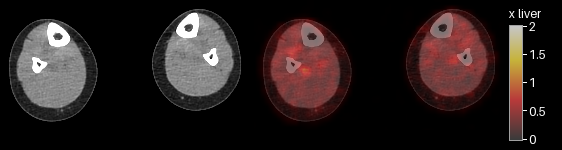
FDG PET/CT, axial view; CT on the left, PET fused with CT on the right.
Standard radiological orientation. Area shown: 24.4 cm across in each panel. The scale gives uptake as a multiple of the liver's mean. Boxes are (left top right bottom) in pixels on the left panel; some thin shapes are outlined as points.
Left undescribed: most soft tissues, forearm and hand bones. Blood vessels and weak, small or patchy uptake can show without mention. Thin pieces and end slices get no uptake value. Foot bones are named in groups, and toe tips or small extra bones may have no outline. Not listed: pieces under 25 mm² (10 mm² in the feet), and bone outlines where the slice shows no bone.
Lower legs.
| Structure | Location | Uptake |
|---|---|---|
| left fibula | (203 48 218 65) | - |
| right fibula | (32 57 46 73) | - |
| left tibia | (176 13 199 38) | mean uptake 0.1 times the liver's |
| right tibia | (47 22 69 47) | mean uptake 0.1 times the liver's |